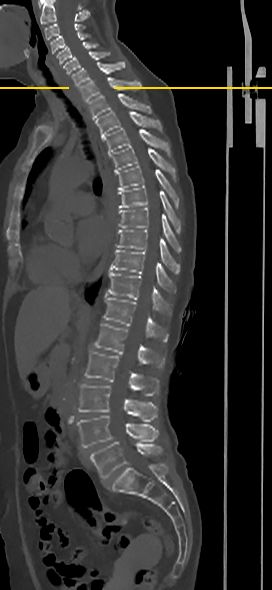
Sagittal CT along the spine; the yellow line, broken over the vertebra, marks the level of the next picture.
The line crosses the T1 vertebral body.
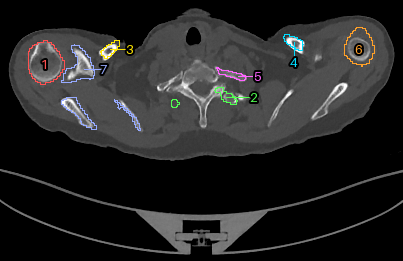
Transverse CT slice, bone window.
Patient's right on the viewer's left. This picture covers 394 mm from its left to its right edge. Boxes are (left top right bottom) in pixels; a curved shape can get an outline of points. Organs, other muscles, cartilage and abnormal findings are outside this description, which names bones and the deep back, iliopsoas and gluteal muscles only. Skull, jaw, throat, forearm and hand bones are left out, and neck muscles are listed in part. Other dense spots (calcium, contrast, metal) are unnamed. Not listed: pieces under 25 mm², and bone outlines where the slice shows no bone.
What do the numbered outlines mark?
1: right humerus
2: T2
3: right clavicle
4: left clavicle
5: left rib 1
6: left humerus
7: right scapula
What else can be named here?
T1: (183 64 217 84) and outline 183,88 191,91 201,102 205,102 212,91 219,93 219,96 212,99 206,107 205,124 200,124 200,110 194,100 181,95 180,90
Left rib 2: (234 93 244 99)
Right rib 1: (157 73 180 90)
Left scapula: (312 40 342 67) and outline 335,83 345,83 346,89 329,103 322,116 307,121 307,117 320,106 and (270 96 290 124)
Left paraspinal muscles: (208 100 232 125)
Right paraspinal muscles: (174 100 196 124)